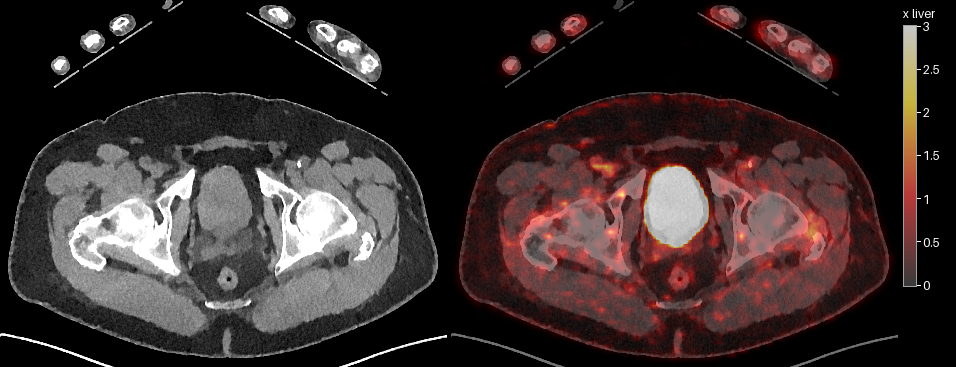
PET/CT with FDG, transverse slice; left: CT; right: fused PET/CT.
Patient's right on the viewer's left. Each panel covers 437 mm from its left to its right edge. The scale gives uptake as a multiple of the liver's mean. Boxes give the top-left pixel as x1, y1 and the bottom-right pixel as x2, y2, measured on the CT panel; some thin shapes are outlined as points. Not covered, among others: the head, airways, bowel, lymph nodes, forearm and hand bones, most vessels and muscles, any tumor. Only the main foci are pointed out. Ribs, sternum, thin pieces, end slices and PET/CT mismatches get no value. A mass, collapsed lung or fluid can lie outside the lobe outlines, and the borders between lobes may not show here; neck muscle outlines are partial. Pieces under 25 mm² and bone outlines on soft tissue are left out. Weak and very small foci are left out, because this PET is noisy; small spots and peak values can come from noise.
The slice passes through the pelvis.
[{"structure": "urinary bladder", "location": "x1=198 y1=166 x2=251 y2=237", "uptake": "peak above 3 times the liver's mean, the top of the scale"}, {"structure": "left femoral artery", "location": "x1=297 y1=156 x2=308 y2=167"}, {"structure": "right femoral artery", "location": "x1=140 y1=157 x2=150 y2=167"}, {"structure": "left femoral vein", "location": "x1=285 y1=161 x2=296 y2=175"}, {"structure": "right femoral vein", "location": "x1=149 y1=162 x2=164 y2=176"}, {"structure": "left gluteus maximus", "location": "x1=252 y1=254 x2=391 y2=329", "uptake": "mean uptake 0.4 times the liver's"}, {"structure": "right gluteus maximus", "location": "x1=65 y1=265 x2=202 y2=332", "uptake": "mean uptake 0.3 times the liver's"}, {"structure": "left iliopsoas", "location": "x1=297 y1=159 x2=336 y2=189", "uptake": "mean uptake 0.4 times the liver's"}, {"structure": "right iliopsoas", "location": "x1=111 y1=164 x2=142 y2=193", "uptake": "mean uptake 0.3 times the liver's"}, {"structure": "left acetabulum, superior pubic ramus and ischium", "location": "outline 258,169 300,195 302,199 292,206 289,218 307,235 323,244 320,251 299,258 278,274 276,264 283,252 283,206 263,194 256,174", "uptake": "mean uptake 0.5 times the liver's"}, {"structure": "right acetabulum, superior pubic ramus and ischium", "location": "outline 192,167 196,171 191,194 185,202 171,207 168,248 177,269 177,274 173,275 135,254 132,247 163,222 155,201", "uptake": "mean uptake 0.5 times the liver's"}, {"structure": "coccyx or lowest sacrum", "location": "x1=206 y1=299 x2=251 y2=309"}, {"structure": "left femur", "location": "x1=296 y1=190 x2=374 y2=260", "uptake": "mean uptake 0.3 times the liver's"}, {"structure": "right femur", "location": "x1=69 y1=198 x2=154 y2=269", "uptake": "mean uptake 0.4 times the liver's"}]